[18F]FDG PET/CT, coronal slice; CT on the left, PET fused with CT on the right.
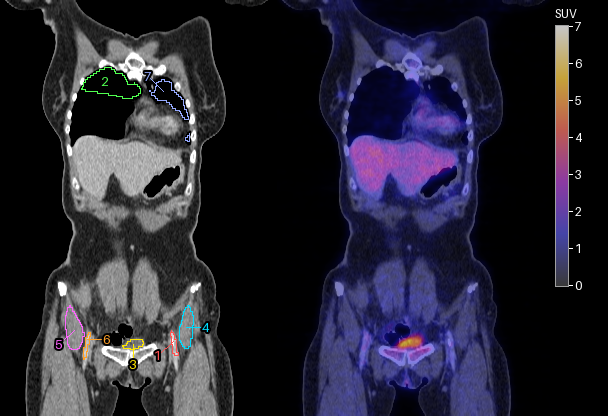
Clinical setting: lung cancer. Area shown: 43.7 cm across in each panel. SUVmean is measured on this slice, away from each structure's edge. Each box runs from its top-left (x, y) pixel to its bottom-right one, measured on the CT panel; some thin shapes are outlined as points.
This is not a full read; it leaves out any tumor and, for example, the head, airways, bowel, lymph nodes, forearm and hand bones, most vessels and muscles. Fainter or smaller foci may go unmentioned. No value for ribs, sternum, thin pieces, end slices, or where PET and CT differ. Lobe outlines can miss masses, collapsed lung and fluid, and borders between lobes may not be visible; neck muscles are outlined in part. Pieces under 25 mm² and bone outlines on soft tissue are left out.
The plane lies in the front part of the trunk.
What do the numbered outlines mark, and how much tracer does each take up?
1: left femoral artery
2: right upper lobe, SUVmean 0.5
3: urinary bladder, peak SUV 5.7 in this picture
4: left iliopsoas, SUVmean 0.8
5: right iliopsoas, SUVmean 0.8
6: right femoral artery
7: left upper lobe
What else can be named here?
Liver: (73, 135) to (180, 198); SUVmean 2.6
Right middle lobe: (69, 90) to (131, 140); SUVmean 0.6
Stomach: (141, 163) to (183, 198); SUVmean 0.8
Myocardium: (175, 122) to (178, 126)
Right ventricle: (140, 112) to (174, 134); SUVmean 1.9
Left femoral vein: (168, 341) to (171, 351)
Right femoral vein: (88, 339) to (92, 349)
Left pubic bone: (130, 343) to (156, 366); SUVmean 2.2
Left ilium: (191, 285) to (197, 291)
Right pubic bone: (102, 345) to (128, 364); SUVmean 1.9
Right ilium: (58, 283) to (65, 295)
Sternum: (124, 52) to (145, 80)
Right ribs: (99, 60) to (108, 66) and (81, 79) to (84, 85) and (73, 94) to (76, 100) and (68, 112) to (70, 119) and (66, 126) to (68, 132) and (67, 144) to (70, 155) and (73, 178) to (78, 186)
Left ribs: (158, 66) to (164, 74) and (174, 84) to (178, 91) and (185, 101) to (189, 108) and (189, 116) to (193, 123) and (191, 131) to (194, 140) and (191, 150) to (194, 162) and (185, 184) to (190, 192)